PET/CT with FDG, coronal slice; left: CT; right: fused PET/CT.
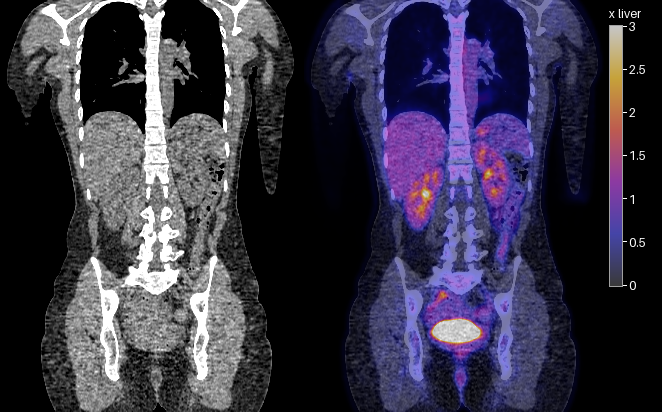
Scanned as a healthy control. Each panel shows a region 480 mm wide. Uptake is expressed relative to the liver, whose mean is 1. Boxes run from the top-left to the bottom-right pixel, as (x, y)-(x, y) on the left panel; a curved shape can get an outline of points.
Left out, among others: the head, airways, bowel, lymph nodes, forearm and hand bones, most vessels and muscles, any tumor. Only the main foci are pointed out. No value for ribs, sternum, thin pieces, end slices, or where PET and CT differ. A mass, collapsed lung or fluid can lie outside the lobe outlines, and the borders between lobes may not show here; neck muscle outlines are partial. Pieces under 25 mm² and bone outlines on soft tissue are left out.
The plane lies in the back part of the trunk.
The right adrenal gland is at (137, 157)-(140, 165). The left kidney is at (172, 144)-(207, 207), mean uptake 1.3 times the liver's. The right kidney is at (100, 169)-(139, 231), mean uptake 1.5 times the liver's. Liver, (84, 113)-(141, 203), mean uptake on this slice 1.0 times the whole liver's mean. Left lower lobe, (170, 57)-(224, 127) and (182, 69)-(187, 74), mean uptake 0.3 times the liver's. Right lower lobe (79, 53)-(144, 132): mean uptake 0.3 times the liver's. Left upper lobe, (161, 0)-(222, 61), mean uptake 0.2 times the liver's. Right upper lobe, (81, 3)-(144, 56), mean uptake 0.2 times the liver's. Spleen (184, 114)-(224, 159): mean uptake 0.8 times the liver's. The stomach is at (172, 120)-(188, 138), mean uptake 1.4 times the liver's. The aorta is at (161, 41)-(176, 119), mean uptake 0.8 times the liver's. The pulmonary artery is at (178, 48)-(190, 65). Left gluteus maximus, (190, 296)-(243, 407), mean uptake 0.2 times the liver's. Right gluteus maximus (66, 302)-(118, 411): mean uptake 0.2 times the liver's. The left gluteus medius is at (210, 262)-(229, 326), mean uptake 0.2 times the liver's. Right gluteus medius (74, 262)-(96, 319): mean uptake 0.3 times the liver's. Left psoas: outline (170, 176) (182, 211) (182, 225) (180, 225) (178, 208) (173, 203) (173, 199) (170, 195) (172, 191). Left iliacus: (194, 265)-(206, 288). Right iliacus at (101, 264)-(116, 285). Right psoas at (133, 176)-(143, 209). Left hip bone outline (214, 255) (216, 261) (210, 277) (204, 320) (204, 327) (208, 336) (204, 347) (206, 374) (199, 379) (197, 377) (194, 353) (192, 352) (199, 321) (192, 311) (190, 296) (192, 293) (201, 292) (207, 285) (209, 265) (211, 257): mean uptake 0.6 times the liver's. The right hip bone is at outline (91, 257) (95, 258) (100, 267) (103, 286) (106, 289) (114, 290) (118, 296) (118, 304) (111, 318) (116, 345) (118, 346) (118, 357) (116, 358) (116, 373) (118, 377) (116, 380) (111, 379) (105, 373) (105, 349) (101, 344) (101, 330) (103, 329) (101, 292) (90, 260), mean uptake 0.6 times the liver's. Sacrum, (121, 270)-(176, 294), mean uptake 0.8 times the liver's. The left scapula is at outline (217, 0) (221, 0) (231, 6) (240, 0) (248, 0) (237, 13) (235, 24) (239, 26) (240, 30) (234, 36) (232, 34) (233, 12) (228, 6), mean uptake 0.3 times the liver's. Right scapula outline (49, 4) (54, 4) (55, 11) (65, 19) (75, 15) (88, 4) (85, 11) (67, 23) (66, 37) (68, 44) (60, 42) (63, 32) (58, 23) (42, 11): mean uptake 0.4 times the liver's. Vertebrae (parts of 16 levels), (131, 0)-(146, 8) and (154, 0)-(165, 5) and (144, 12)-(161, 27) and (145, 28)-(160, 40) and (145, 41)-(158, 53) and (145, 54)-(157, 65) and (145, 67)-(158, 80) and (145, 79)-(159, 94) and (145, 95)-(161, 109) and (145, 111)-(163, 125) and (145, 128)-(165, 143) and (144, 145)-(167, 163) and (144, 166)-(167, 182) and (164, 186)-(166, 195) and (147, 188)-(149, 198) and (140, 207)-(153, 232) and (160, 207)-(171, 220) and outline (145, 223) (147, 224) (147, 237) (151, 238) (153, 233) (155, 233) (155, 239) (151, 245) (146, 246) (147, 250) (145, 248) (144, 236) (139, 235) and (158, 224)-(179, 245) and (137, 245)-(151, 261) and (160, 246)-(182, 261), mean uptake 0.8 times the liver's. Right ribs: (91, 0)-(130, 12) and (139, 15)-(142, 18) and (80, 19)-(86, 30) and (77, 35)-(83, 47) and (76, 51)-(80, 64) and (76, 70)-(79, 83) and (75, 89)-(79, 100) and (78, 107)-(81, 119) and (79, 128)-(81, 138) and (80, 154)-(83, 165) and (86, 189)-(89, 198). The left ribs are at (213, 9)-(221, 20) and (161, 10)-(163, 17) and (219, 26)-(224, 37) and (222, 44)-(226, 55) and (225, 65)-(228, 77) and (225, 84)-(229, 94) and (224, 101)-(228, 112) and (223, 119)-(226, 129) and (225, 142)-(228, 154) and (224, 180)-(226, 190).
On PET there is increased uptake at (180, 170)-(187, 178) and (188, 189)-(191, 193), in or next to the left kidney (brightest of these: peak uptake 2.8 times the liver's mean). On PET there is increased uptake at (115, 205)-(119, 210) and (117, 188)-(125, 201), in or next to the right kidney (brightest of these: peak above 3 times the liver's mean, the top of the scale).
Further areas of uptake in the abdomen or pelvis: (127, 320)-(176, 342); peak above 3 times the liver's mean, the top of the scale.